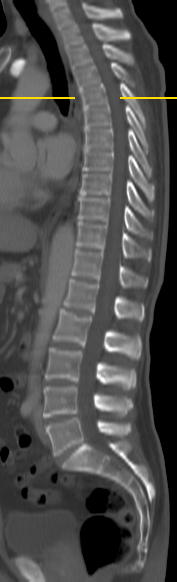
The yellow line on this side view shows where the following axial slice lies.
The line runs through the body of T5.
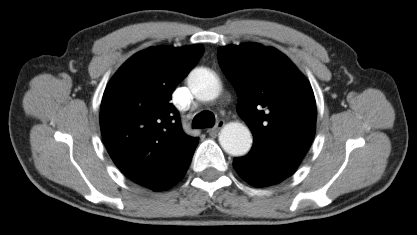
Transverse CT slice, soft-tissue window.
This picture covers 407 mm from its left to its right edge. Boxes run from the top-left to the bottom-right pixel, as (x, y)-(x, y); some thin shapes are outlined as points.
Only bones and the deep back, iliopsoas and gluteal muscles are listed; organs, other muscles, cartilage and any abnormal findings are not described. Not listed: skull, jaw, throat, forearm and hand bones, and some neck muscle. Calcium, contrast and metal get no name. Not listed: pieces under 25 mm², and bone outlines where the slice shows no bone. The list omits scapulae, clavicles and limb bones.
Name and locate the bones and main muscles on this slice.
T5 vertebra: (194, 140)-(226, 170) and (191, 177)-(231, 195). The left 3rd rib is at (308, 72)-(323, 114). The left 4th rib is at (314, 136)-(322, 158). Left 5th rib at (293, 168)-(308, 184). Left 6th rib: (232, 177)-(242, 188). The right 3rd rib is at (94, 77)-(106, 108). The right 4th rib is at (94, 137)-(102, 158). Right 5th rib: (109, 168)-(126, 187). Right 6th rib: (184, 178)-(191, 185). Sternum: (190, 31)-(219, 42). The left deep back muscles are at (215, 189)-(246, 208). Right deep back muscles: (180, 189)-(206, 208).